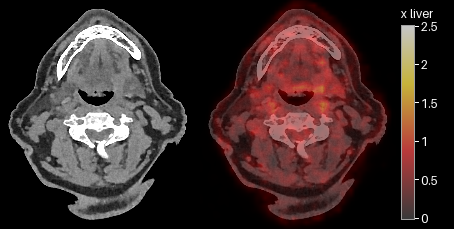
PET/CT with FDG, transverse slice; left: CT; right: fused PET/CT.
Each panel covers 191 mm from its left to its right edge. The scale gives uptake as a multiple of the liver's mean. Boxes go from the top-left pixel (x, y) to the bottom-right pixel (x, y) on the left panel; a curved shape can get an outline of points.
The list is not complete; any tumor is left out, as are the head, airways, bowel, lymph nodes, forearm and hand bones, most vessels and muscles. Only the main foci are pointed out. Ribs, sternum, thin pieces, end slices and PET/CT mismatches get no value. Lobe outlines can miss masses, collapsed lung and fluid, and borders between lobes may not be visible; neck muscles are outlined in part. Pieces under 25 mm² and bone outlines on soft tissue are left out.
Level of the middle cervical spine.
On this slice:
Cervical vertebrae (parts of two levels): (85, 111) to (112, 131) and (63, 117) to (73, 124) and (116, 121) to (128, 133) and (68, 123) to (79, 131) and (70, 131) to (87, 143) and (113, 132) to (128, 140) and (88, 134) to (113, 160); mean uptake 0.5 times the liver's